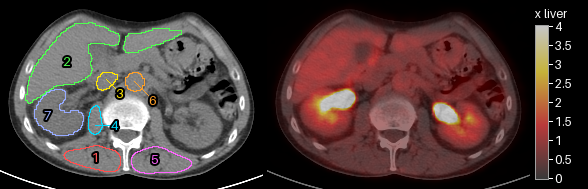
18F-FDG PET/CT, axial slice; CT on the left, PET fused with CT on the right.
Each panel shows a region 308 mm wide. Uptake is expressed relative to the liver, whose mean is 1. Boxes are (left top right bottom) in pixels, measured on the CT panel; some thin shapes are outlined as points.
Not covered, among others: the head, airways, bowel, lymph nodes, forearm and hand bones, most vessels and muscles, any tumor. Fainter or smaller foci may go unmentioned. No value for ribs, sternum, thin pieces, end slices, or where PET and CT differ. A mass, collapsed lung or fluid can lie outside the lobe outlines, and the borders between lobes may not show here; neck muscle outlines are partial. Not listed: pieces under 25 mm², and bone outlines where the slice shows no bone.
Abdomen.
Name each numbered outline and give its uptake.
1: right deep back muscles, mean uptake 0.4 times the liver's
2: liver, here 1.0 times the whole liver's mean
3: inferior vena cava, mean uptake 0.7 times the liver's
4: right psoas, mean uptake 0.5 times the liver's
5: left deep back muscles, mean uptake 0.4 times the liver's
6: aorta, mean uptake 0.9 times the liver's
7: right kidney, mean uptake 1.8 times the liver's
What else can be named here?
Gallbladder: (89 44 103 58)
Left kidney: (170 101 222 146); mean uptake 1.3 times the liver's
Pancreas: (107 49 168 75); mean uptake 0.8 times the liver's
Stomach: (165 37 194 68); mean uptake 0.8 times the liver's
Left psoas: (150 110 163 137)
Vertebra: (103 99 148 130) and outline 138,137 140,137 138,146 131,147 127,152 128,168 124,169 123,151 120,147 114,146 114,139 128,143
Right ribs: (26 65 31 72) and (20 86 23 98) and (24 118 31 132) and (46 142 57 149)
Left ribs: (240 96 244 109) and (229 130 236 141) and (203 152 213 157)
On PET there is increased uptake at (166 102 193 124) and (199 114 206 122), in or next to the left kidney (brightest of these: peak above 4 times the liver's mean, the top of the scale). On PET there is increased uptake at (46 88 88 121), in or next to the right kidney (peak above 4 times the liver's mean, the top of the scale).